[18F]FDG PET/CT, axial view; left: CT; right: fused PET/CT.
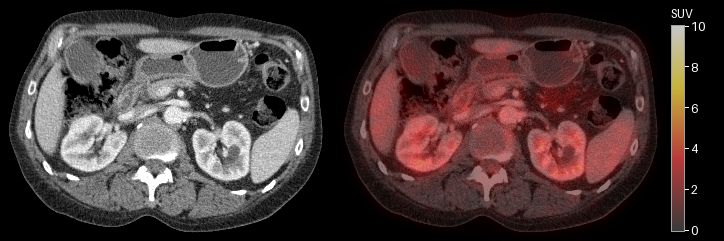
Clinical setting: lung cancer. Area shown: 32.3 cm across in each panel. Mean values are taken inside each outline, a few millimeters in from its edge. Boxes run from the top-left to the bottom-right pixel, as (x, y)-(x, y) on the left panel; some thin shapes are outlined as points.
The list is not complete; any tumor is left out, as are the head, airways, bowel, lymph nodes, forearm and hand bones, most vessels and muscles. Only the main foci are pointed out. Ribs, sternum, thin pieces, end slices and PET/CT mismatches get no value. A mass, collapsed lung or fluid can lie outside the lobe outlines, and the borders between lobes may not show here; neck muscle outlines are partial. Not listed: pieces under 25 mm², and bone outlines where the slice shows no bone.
Abdomen.
[{"structure": "gallbladder", "location": "(64, 39)-(100, 83)", "uptake": "SUVmean 1.4"}, {"structure": "left kidney", "location": "(192, 121)-(250, 180)", "uptake": "SUVmean 3.0"}, {"structure": "right kidney", "location": "(61, 115)-(127, 171)", "uptake": "SUVmean 3.1"}, {"structure": "liver", "location": "(34, 62)-(64, 153) and (138, 38)-(190, 52)", "uptake": "SUVmean 2.1"}, {"structure": "pancreas", "location": "(140, 75)-(194, 98)", "uptake": "SUVmean 1.9"}, {"structure": "spleen", "location": "(251, 109)-(299, 183)", "uptake": "SUVmean 2.2"}, {"structure": "stomach", "location": "(135, 36)-(248, 86)", "uptake": "SUVmean 1.1"}, {"structure": "aorta", "location": "(163, 105)-(184, 123)", "uptake": "SUVmean 2.7"}, {"structure": "inferior vena cava", "location": "(132, 104)-(148, 115)"}, {"structure": "portal and splenic vein", "location": "(158, 87)-(171, 95)"}, {"structure": "left deep back muscles", "location": "(158, 179)-(236, 215)", "uptake": "SUVmean 0.7"}, {"structure": "right deep back muscles", "location": "(74, 176)-(145, 208)", "uptake": "SUVmean 0.7"}, {"structure": "left psoas", "location": "(180, 149)-(191, 169)"}, {"structure": "right psoas", "location": "(118, 139)-(131, 163)"}, {"structure": "vertebrae (parts of two levels)", "location": "(158, 155)-(174, 160) and (134, 165)-(145, 178) and (165, 169)-(171, 180) and (141, 173)-(167, 200)"}, {"structure": "right ribs", "location": "(28, 81)-(34, 94) and (26, 121)-(30, 137) and (43, 161)-(51, 174) and (68, 175)-(77, 180)"}, {"structure": "left ribs", "location": "(302, 98)-(308, 111) and (295, 139)-(302, 154) and (262, 179)-(274, 191) and (232, 190)-(245, 194)"}]
On PET there is increased uptake at (238, 165)-(244, 169), in or next to the left kidney (peak SUV 4.3 in this picture). Increased uptake in or close to the right kidney lies at (84, 161)-(90, 165); peak SUV 4.2 in this picture.